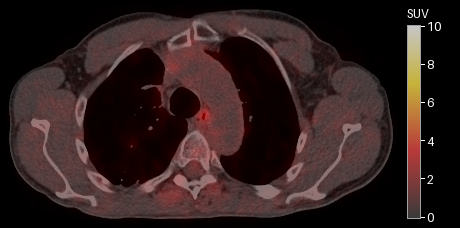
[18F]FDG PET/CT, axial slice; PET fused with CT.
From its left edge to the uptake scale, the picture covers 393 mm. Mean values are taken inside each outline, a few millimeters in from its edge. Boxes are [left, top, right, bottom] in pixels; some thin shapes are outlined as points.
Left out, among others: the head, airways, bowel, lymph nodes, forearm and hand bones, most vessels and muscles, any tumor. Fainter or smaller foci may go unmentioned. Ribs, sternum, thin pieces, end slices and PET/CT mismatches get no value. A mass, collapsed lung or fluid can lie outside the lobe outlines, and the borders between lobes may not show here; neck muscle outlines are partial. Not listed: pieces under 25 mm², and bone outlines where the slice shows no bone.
The slice passes through the chest.
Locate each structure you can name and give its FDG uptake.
[{"structure": "left lower lobe", "location": "[222, 154, 288, 184]", "uptake": "SUVmean about 0.4"}, {"structure": "left upper lobe", "location": "[211, 38, 298, 165]", "uptake": "SUVmean about 0.4"}, {"structure": "right upper lobe", "location": "[85, 49, 185, 185]", "uptake": "SUVmean about 0.4"}, {"structure": "aorta", "location": "[183, 58, 244, 154]", "uptake": "SUVmean about 1.0"}, {"structure": "left deep back muscles", "location": "[200, 185, 233, 207]", "uptake": "SUVmean about 1.2"}, {"structure": "right deep back muscles", "location": "[155, 186, 190, 208]", "uptake": "SUVmean about 1.6"}, {"structure": "left scapula", "location": "outline 345,124 359,124 360,128 345,139 338,162 317,185 317,191 323,196 317,199 295,197 287,201 290,195 310,188 333,164 343,141"}, {"structure": "right scapula", "location": "outline 33,119 48,122 45,143 47,155 70,188 77,194 92,196 94,204 81,197 61,197 57,194 65,189 65,182 46,158 43,152 44,134 32,125"}, {"structure": "sternum", "location": "[167, 20, 215, 54]"}, {"structure": "vertebra", "location": "[177, 131, 210, 171] and [174, 175, 216, 197]", "uptake": "SUVmean about 1.4"}, {"structure": "right ribs", "location": "[109, 45, 137, 73] and [75, 97, 85, 125] and [77, 140, 87, 161] and [141, 161, 175, 191] and [89, 172, 110, 191]"}, {"structure": "left ribs", "location": "[246, 34, 290, 90] and [297, 134, 305, 150] and [212, 155, 217, 164] and [288, 163, 301, 180] and [255, 185, 277, 197]"}]
Focal uptake in the chest, near the midline, next to the aorta, at [198, 109, 208, 121]: peak SUV 3.7 in this picture.